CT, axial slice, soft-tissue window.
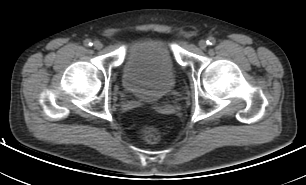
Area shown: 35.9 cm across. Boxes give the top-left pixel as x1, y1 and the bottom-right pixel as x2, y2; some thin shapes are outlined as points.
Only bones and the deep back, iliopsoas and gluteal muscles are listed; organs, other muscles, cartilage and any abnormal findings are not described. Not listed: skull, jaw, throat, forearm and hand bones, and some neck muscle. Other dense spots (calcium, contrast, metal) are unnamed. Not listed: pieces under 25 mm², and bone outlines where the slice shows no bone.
Pelvic level.
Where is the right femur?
At x1=60 y1=61 x2=100 y2=100 and x1=40 y1=90 x2=67 y2=118.
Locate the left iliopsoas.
At x1=213 y1=41 x2=243 y2=59.
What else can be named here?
Left femur: x1=203 y1=60 x2=267 y2=122
Right iliopsoas: x1=57 y1=44 x2=87 y2=57
Sacrum: x1=132 y1=147 x2=171 y2=163
Left hip bone around the acetabulum: outline 172,45 210,60 200,72 199,81 210,91 226,98 228,103 224,107 192,121 196,108 194,81 191,71 177,61
Right hip bone around the acetabulum: outline 121,47 125,48 123,59 110,71 108,81 109,120 81,109 73,101 91,94 102,75 101,71 91,65 90,60
Right gluteus maximus: x1=30 y1=118 x2=131 y2=162
Right gluteus medius: x1=23 y1=85 x2=42 y2=113
Left gluteus maximus: x1=172 y1=117 x2=278 y2=161